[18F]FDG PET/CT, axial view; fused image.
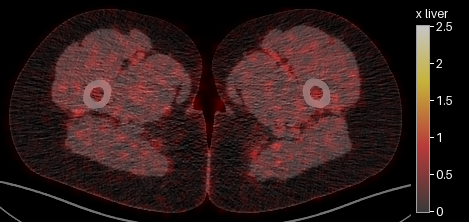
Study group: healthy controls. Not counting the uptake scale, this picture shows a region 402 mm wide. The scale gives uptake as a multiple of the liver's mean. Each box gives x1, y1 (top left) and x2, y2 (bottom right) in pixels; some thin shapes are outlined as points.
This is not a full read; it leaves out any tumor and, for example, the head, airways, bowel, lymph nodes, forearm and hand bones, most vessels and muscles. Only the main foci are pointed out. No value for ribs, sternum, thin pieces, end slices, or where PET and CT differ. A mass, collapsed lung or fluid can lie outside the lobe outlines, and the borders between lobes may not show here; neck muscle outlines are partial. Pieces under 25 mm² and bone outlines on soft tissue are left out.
Level of the upper thighs, below the pelvic bones.
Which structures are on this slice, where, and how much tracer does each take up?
Structures:
Left gluteus maximus: x1=255 y1=117 x2=346 y2=178; about 0.3 x liver
Right gluteus maximus: x1=70 y1=119 x2=163 y2=173; about 0.3 x liver
Left femur: x1=302 y1=78 x2=330 y2=107; about 0.4 x liver
Right femur: x1=83 y1=79 x2=111 y2=108; about 0.4 x liver